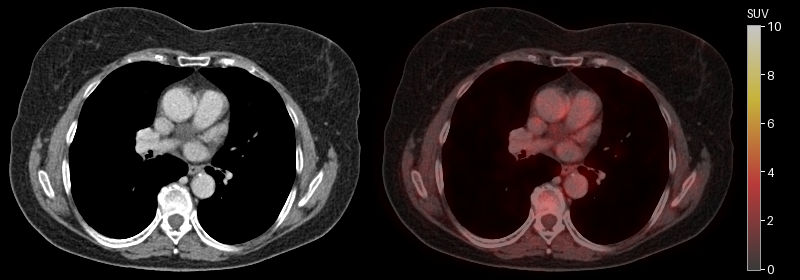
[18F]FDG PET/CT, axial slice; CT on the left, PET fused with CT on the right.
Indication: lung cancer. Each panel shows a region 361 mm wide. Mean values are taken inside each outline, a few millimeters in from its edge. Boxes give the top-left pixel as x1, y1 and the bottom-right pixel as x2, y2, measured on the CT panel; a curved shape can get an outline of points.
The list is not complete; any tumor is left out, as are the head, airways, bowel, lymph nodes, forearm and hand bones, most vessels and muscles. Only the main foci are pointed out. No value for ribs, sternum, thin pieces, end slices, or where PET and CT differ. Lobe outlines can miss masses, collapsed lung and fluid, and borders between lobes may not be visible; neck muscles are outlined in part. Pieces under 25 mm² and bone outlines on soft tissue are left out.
Chest.
Anatomy and uptake:
- Lower lobe of the left lung: x1=197 y1=167 x2=290 y2=243; mean SUV 0.3
- Lower lobe of the right lung: x1=69 y1=151 x2=185 y2=238; mean SUV 0.4
- Middle lobe of the right lung: x1=119 y1=131 x2=135 y2=153
- Upper lobe of the left lung: x1=200 y1=67 x2=295 y2=184; mean SUV 0.4
- Upper lobe of the right lung: x1=69 y1=62 x2=192 y2=163; mean SUV 0.3
- Left atrium: x1=186 y1=142 x2=198 y2=152
- Aorta: x1=162 y1=88 x2=193 y2=121 and x1=191 y1=173 x2=215 y2=198; mean SUV 1.6
- Pulmonary artery: x1=194 y1=91 x2=225 y2=127 and x1=139 y1=139 x2=176 y2=152; mean SUV 1.7
- Left paraspinal muscles: x1=180 y1=236 x2=213 y2=257; mean SUV 1.1
- Right paraspinal muscles: x1=140 y1=235 x2=170 y2=252; mean SUV 1.2
- Left scapula: x1=299 y1=173 x2=322 y2=205
- Right scapula: x1=39 y1=171 x2=53 y2=196
- Sternum: x1=177 y1=56 x2=209 y2=65
- Vertebrae (parts of two levels): x1=159 y1=185 x2=190 y2=229 and x1=163 y1=228 x2=187 y2=243
- Right ribs: x1=83 y1=82 x2=98 y2=97 and x1=66 y1=122 x2=76 y2=144 and x1=63 y1=161 x2=70 y2=193 and outline 158,210 161,216 159,223 138,243 108,246 89,232 93,231 106,239 129,239 143,231 154,220
- Left ribs: x1=250 y1=68 x2=256 y2=75 and x1=287 y1=107 x2=298 y2=126 and x1=296 y1=148 x2=302 y2=172 and x1=276 y1=190 x2=295 y2=227 and outline 194,212 198,224 207,235 220,244 233,249 218,248 202,240 191,222 191,216